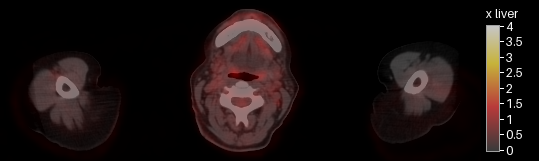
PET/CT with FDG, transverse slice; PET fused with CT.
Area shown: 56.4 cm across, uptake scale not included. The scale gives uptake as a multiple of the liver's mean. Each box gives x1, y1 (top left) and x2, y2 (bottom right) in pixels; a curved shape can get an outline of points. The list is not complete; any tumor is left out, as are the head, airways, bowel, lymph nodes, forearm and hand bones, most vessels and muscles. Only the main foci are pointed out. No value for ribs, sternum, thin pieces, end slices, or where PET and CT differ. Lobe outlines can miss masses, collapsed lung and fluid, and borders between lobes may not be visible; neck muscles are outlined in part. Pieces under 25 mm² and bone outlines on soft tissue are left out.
Level of the upper cervical spine.
Left humerus, x1=405 y1=70 x2=427 y2=93, about 0.2 x liver. The right humerus is at x1=56 y1=76 x2=77 y2=97, about 0.2 x liver. The cervical vertebrae (parts of two levels) are at x1=237 y1=81 x2=246 y2=86 and x1=220 y1=87 x2=262 y2=125.